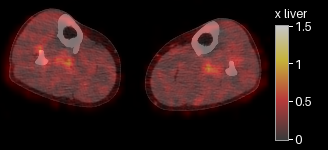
FDG PET/CT, transverse slice; fused image.
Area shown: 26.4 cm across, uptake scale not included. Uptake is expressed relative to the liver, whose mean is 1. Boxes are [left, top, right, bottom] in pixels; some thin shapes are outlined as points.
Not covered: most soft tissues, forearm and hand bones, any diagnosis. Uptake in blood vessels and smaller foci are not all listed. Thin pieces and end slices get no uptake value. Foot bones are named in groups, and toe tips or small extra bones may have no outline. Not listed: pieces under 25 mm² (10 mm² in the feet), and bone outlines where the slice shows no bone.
The slice passes through the lower legs.
Outlined structures:
- Left fibula: [226, 61, 236, 75]
- Right fibula: [36, 50, 47, 65]
- Left tibia: [191, 21, 219, 55]; mean uptake 0.1 times the liver's
- Right tibia: [57, 14, 82, 52]; mean uptake 0.1 times the liver's